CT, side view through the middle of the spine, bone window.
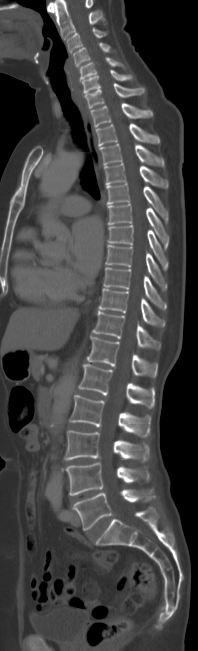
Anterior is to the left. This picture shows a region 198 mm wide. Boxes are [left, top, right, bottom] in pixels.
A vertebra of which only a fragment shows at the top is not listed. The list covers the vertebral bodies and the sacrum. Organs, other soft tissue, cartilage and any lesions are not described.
C1: [46, 2, 53, 12] (front arch). C2: [54, 0, 75, 39] (cut by the top edge). C3 at [67, 35, 80, 49]. The C4 vertebra is at [74, 50, 87, 62]. C5 at [81, 64, 95, 76]. C6: [84, 77, 98, 89]. C7: [87, 92, 102, 105]. The T1 vertebra is at [93, 108, 108, 123]. T2 at [98, 127, 116, 142]. T3: [101, 146, 120, 162]. The T4 vertebra is at [104, 166, 125, 183]. T5: [107, 185, 128, 202]. T6: [109, 205, 131, 222]. T7 at [109, 226, 133, 243]. T8 at [107, 246, 133, 265]. T9 at [104, 268, 130, 287]. The T10 vertebra is at [101, 289, 127, 310]. T11: [96, 314, 123, 336]. The T12 vertebra is at [90, 340, 117, 364]. L1: [81, 365, 110, 392]. L2 at [71, 397, 102, 423]. L3: [65, 431, 99, 459]. L4: [67, 464, 102, 493]. The L5 vertebra is at [75, 494, 109, 528]. The sacrum and coccyx are at [96, 508, 183, 627].